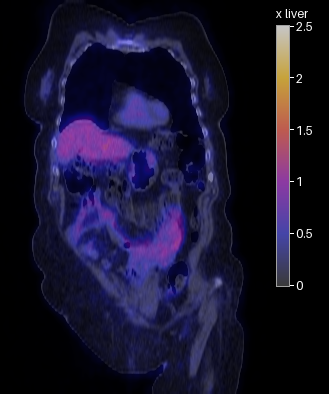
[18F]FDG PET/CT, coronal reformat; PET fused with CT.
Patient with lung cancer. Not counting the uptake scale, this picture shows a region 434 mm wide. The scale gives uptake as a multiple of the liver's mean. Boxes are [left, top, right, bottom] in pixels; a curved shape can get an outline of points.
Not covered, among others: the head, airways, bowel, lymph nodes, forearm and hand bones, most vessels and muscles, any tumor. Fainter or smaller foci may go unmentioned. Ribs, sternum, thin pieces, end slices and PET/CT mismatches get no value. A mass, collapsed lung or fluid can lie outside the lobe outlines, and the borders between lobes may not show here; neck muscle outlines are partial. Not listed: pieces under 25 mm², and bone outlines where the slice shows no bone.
The plane lies in the front part of the trunk.
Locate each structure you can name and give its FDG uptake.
Structures:
- Liver: [57, 119, 133, 165]; here 0.9 times the whole liver's mean
- Right middle lobe: [61, 91, 110, 130]; mean uptake 0.2 times the liver's
- Left upper lobe: [118, 50, 200, 133]; mean uptake 0.1 times the liver's
- Right upper lobe: [66, 44, 122, 93]; mean uptake 0.1 times the liver's
- Stomach: [129, 150, 158, 190]; mean uptake 0.5 times the liver's
- Myocardium: [144, 100, 170, 127]
- Left ventricle: [149, 106, 166, 121]; mean uptake 0.4 times the liver's
- Right ventricle: [114, 91, 151, 130]; mean uptake 0.5 times the liver's
- Left iliopsoas: [201, 300, 205, 318]
- Left ilium: [217, 278, 220, 284]
- Sternum: [113, 41, 143, 52]
- Right ribs: [85, 44, 91, 49] and [71, 59, 74, 68] and [62, 78, 65, 83] and [61, 97, 63, 105] and [57, 119, 60, 124] and [52, 138, 55, 149] and [53, 166, 57, 174]
- Left ribs: [169, 50, 173, 55] and [182, 63, 185, 68] and [190, 78, 194, 87] and [191, 94, 195, 102] and [196, 109, 200, 115] and [202, 128, 206, 137] and [206, 150, 209, 158] and [209, 172, 212, 177]